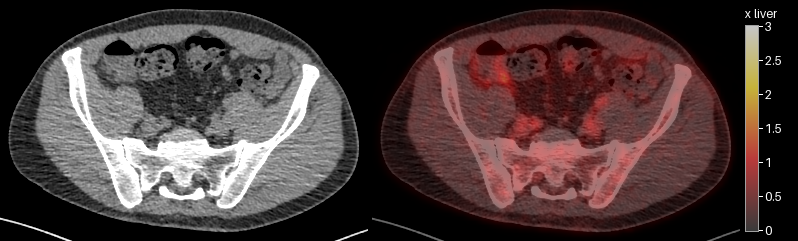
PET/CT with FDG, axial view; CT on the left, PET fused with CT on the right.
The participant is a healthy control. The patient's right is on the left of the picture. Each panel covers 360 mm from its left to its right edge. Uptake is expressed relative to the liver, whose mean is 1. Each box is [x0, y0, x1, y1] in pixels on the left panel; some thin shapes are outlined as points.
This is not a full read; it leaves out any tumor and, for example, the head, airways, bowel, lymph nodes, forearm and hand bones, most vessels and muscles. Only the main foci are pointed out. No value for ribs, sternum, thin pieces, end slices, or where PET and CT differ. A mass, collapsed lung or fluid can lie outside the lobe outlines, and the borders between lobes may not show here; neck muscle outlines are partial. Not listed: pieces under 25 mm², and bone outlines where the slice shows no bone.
Pelvis.
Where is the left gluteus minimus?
Outline 319,82 321,98 315,118 304,132 292,141 283,143 302,121 311,91.
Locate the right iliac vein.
At [142, 117, 159, 132].
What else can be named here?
Left iliopsoas: [223, 76, 301, 139]; mean uptake 0.3 times the liver's
Left deep back muscles: [185, 201, 215, 215]; mean uptake 0.2 times the liver's
Right iliac artery: [146, 114, 155, 119]
Left gluteus maximus: outline 323,164 330,164 327,173 304,192 256,212 240,212 243,202 254,191 292,181; mean uptake 0.2 times the liver's
Left iliac vein: [209, 119, 228, 136]; mean uptake 0.9 times the liver's
Left ilium: outline 305,64 318,70 318,78 308,93 301,121 268,153 238,203 220,207 217,201 222,196 226,179 239,166 243,140 259,144 282,126 302,87; mean uptake 0.6 times the liver's
Right gluteus maximus: outline 49,151 61,154 72,164 98,177 110,188 114,203 103,203 80,186 52,160; mean uptake 0.3 times the liver's
Right deep back muscles: [143, 193, 173, 213]; mean uptake 0.3 times the liver's
Right iliopsoas: [85, 73, 142, 136]; mean uptake 0.4 times the liver's
Right gluteus medius: [35, 87, 107, 176]; mean uptake 0.3 times the liver's
Right ilium: outline 77,47 81,48 79,64 94,124 111,139 121,140 125,160 138,174 141,201 135,206 126,207 120,201 105,157 72,104 68,71 62,56; mean uptake 0.5 times the liver's
Left gluteus medius: outline 328,90 333,91 338,99 339,143 336,152 330,158 313,161 271,180 256,183 257,174 266,162 313,126 319,115 320,100; mean uptake 0.3 times the liver's
Right gluteus minimus: outline 59,68 64,71 68,98 82,127 72,123 60,106 57,96; mean uptake 0.3 times the liver's
Sacrum: [123, 138, 242, 195] and [161, 187, 205, 199]; mean uptake 0.6 times the liver's